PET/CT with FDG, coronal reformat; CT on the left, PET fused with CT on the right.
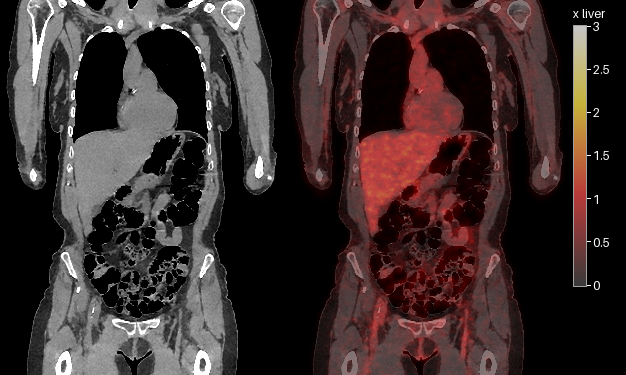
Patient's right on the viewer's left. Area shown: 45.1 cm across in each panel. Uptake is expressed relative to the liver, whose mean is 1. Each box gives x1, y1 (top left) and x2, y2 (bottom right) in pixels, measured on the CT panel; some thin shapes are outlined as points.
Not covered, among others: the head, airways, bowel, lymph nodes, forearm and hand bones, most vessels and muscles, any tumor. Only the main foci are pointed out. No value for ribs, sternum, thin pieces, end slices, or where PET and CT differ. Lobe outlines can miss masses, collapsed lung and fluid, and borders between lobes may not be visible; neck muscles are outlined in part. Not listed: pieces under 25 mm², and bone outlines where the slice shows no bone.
The plane lies in the front part of the trunk.
The gallbladder is at x1=91 y1=204 x2=100 y2=215. Liver x1=74 y1=127 x2=163 y2=233: mean uptake on this slice 1.0 times the whole liver's mean. Left lower lobe, x1=176 y1=105 x2=207 y2=136, mean uptake 0.1 times the liver's. Right lower lobe: x1=73 y1=136 x2=76 y2=139. Right middle lobe, x1=73 y1=86 x2=120 y2=135, mean uptake 0.1 times the liver's. The left upper lobe is at x1=137 y1=27 x2=205 y2=123, mean uptake 0.1 times the liver's. The right upper lobe is at x1=76 y1=32 x2=126 y2=89, mean uptake 0.1 times the liver's. Pancreas at x1=136 y1=175 x2=147 y2=184. Stomach x1=150 y1=131 x2=184 y2=174 and x1=125 y1=196 x2=131 y2=203: mean uptake 0.3 times the liver's. Left thyroid lobe at x1=132 y1=0 x2=144 y2=21. Right thyroid lobe at x1=122 y1=0 x2=133 y2=16. Myocardium, outline 156,91 166,92 177,104 177,118 169,129 158,129 151,123 146,114 146,97 151,92, mean uptake 0.5 times the liver's. The right atrium is at x1=116 y1=89 x2=126 y2=124. Left ventricle x1=153 y1=96 x2=173 y2=125: mean uptake 0.6 times the liver's. The right ventricle is at x1=126 y1=84 x2=157 y2=130, mean uptake 0.7 times the liver's. The aorta is at x1=123 y1=52 x2=141 y2=85, mean uptake 0.8 times the liver's. The left femoral artery is at x1=179 y1=307 x2=180 y2=316. Right external iliac or femoral artery at x1=88 y1=296 x2=95 y2=319. Right external iliac or femoral vein at x1=93 y1=302 x2=100 y2=319. Pulmonary artery, x1=139 y1=67 x2=156 y2=85, mean uptake 0.8 times the liver's. The left gluteus minimus is at x1=207 y1=269 x2=209 y2=273. Left iliopsoas x1=186 y1=274 x2=197 y2=313: mean uptake 0.2 times the liver's. Right iliopsoas, x1=74 y1=276 x2=89 y2=313, mean uptake 0.3 times the liver's. Left pubic bone x1=137 y1=319 x2=158 y2=333: mean uptake 0.6 times the liver's. The left ilium is at x1=200 y1=254 x2=212 y2=276. Right pubic bone x1=112 y1=319 x2=135 y2=335: mean uptake 0.6 times the liver's. Right ilium at x1=60 y1=251 x2=75 y2=276. Right hip bone at x1=76 y1=286 x2=78 y2=290. Left clavicle at x1=188 y1=0 x2=202 y2=6. Right clavicle: x1=73 y1=0 x2=84 y2=5 and x1=117 y1=19 x2=122 y2=28. Left femur, x1=193 y1=349 x2=210 y2=374, mean uptake 0.2 times the liver's. Right femur, x1=56 y1=350 x2=70 y2=374, mean uptake 0.2 times the liver's. Left humerus x1=222 y1=0 x2=244 y2=29 and x1=255 y1=155 x2=263 y2=178: mean uptake 0.2 times the liver's. Right humerus, x1=26 y1=0 x2=53 y2=86 and x1=29 y1=169 x2=36 y2=179, mean uptake 0.2 times the liver's. The left scapula is at x1=204 y1=1 x2=214 y2=10. Right scapula: x1=59 y1=0 x2=65 y2=5. The right ribs are at x1=101 y1=25 x2=111 y2=31 and x1=87 y1=35 x2=92 y2=41 and x1=78 y1=54 x2=82 y2=60 and x1=73 y1=71 x2=77 y2=80 and x1=71 y1=90 x2=73 y2=99 and x1=71 y1=107 x2=75 y2=116 and x1=68 y1=126 x2=72 y2=135 and x1=69 y1=146 x2=72 y2=156 and x1=67 y1=164 x2=70 y2=170. The left ribs are at x1=161 y1=22 x2=171 y2=28 and x1=183 y1=31 x2=187 y2=36 and x1=196 y1=46 x2=199 y2=53 and x1=201 y1=62 x2=205 y2=70 and x1=205 y1=81 x2=208 y2=89 and x1=206 y1=100 x2=210 y2=109 and x1=207 y1=121 x2=210 y2=129 and x1=208 y1=145 x2=210 y2=154 and x1=208 y1=160 x2=213 y2=169.